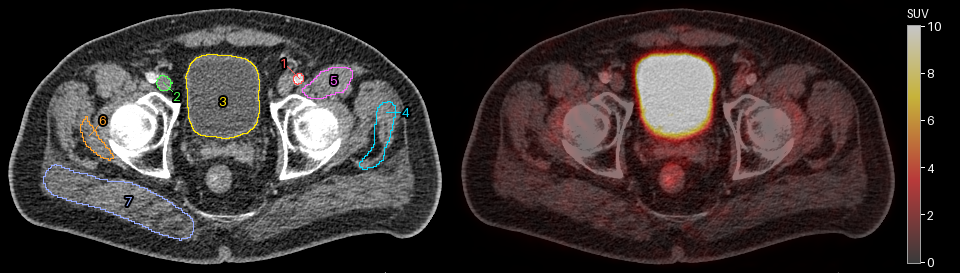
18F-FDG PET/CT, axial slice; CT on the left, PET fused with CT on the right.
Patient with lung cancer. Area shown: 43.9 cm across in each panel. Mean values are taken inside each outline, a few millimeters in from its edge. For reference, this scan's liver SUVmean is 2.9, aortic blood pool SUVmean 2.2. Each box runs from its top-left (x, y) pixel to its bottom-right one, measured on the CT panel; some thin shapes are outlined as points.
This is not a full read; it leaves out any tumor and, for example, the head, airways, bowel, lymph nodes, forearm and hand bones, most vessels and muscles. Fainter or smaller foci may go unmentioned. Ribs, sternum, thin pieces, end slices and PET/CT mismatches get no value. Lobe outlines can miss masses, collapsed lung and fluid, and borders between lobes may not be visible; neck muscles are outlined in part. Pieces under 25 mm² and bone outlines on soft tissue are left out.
Pelvis.
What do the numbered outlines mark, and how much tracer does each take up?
1: left external iliac or femoral artery
2: right external iliac or femoral vein
3: urinary bladder, peak over SUV 10, where the scale ends
4: left gluteus medius, SUVmean about 0.9
5: left iliopsoas, SUVmean about 0.8
6: right gluteus minimus, SUVmean about 0.8
7: right gluteus maximus, SUVmean about 0.7
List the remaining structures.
Right external iliac or femoral artery: (147, 71) to (156, 83)
Left external iliac or femoral vein: (277, 76) to (292, 94)
Left gluteus maximus: (250, 164) to (410, 237); SUVmean about 0.6
Right gluteus medius: (51, 99) to (87, 164); SUVmean about 0.8
Left gluteus minimus: (345, 95) to (372, 157); SUVmean about 1.0
Right iliopsoas: (97, 67) to (144, 97); SUVmean about 0.8
Left hip bone around the acetabulum: (271, 95) to (340, 180); SUVmean about 0.8
Right hip bone around the acetabulum: (111, 92) to (179, 179); SUVmean about 0.7
Sacrum: (201, 213) to (253, 222)
Left femur: (293, 105) to (341, 150); SUVmean about 0.7
Right femur: (109, 102) to (156, 149); SUVmean about 0.7